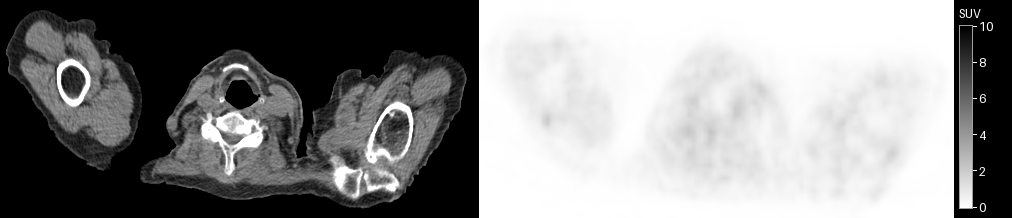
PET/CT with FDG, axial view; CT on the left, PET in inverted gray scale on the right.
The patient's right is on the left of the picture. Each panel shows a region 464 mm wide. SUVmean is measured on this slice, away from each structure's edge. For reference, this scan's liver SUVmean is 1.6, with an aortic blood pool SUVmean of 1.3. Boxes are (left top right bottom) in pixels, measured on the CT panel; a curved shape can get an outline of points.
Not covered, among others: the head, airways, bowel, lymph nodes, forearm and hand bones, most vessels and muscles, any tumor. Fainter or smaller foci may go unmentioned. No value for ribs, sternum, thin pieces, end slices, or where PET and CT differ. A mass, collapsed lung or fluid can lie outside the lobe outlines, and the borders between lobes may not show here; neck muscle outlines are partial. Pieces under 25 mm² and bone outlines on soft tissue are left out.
Level of the middle cervical spine.
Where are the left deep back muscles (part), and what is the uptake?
At (237 152 257 174); SUVmean 1.2.
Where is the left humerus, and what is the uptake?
At (366 101 412 163); SUVmean 0.7.
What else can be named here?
Left clavicle: (334 164 362 196); SUVmean 0.6
Right deep back muscles (part): (197 149 216 168); SUVmean 1.3
Left scapula: (363 163 397 190); SUVmean 0.5
Right humerus: (57 58 89 106); SUVmean 0.5
Cervical vertebrae (parts of two levels): (217 112 265 133) and (201 114 213 120) and outline 206,121 210,121 229,146 258,129 262,131 262,139 256,146 241,146 235,151 234,168 226,173 226,155 220,143 206,137 201,130; SUVmean 1.5